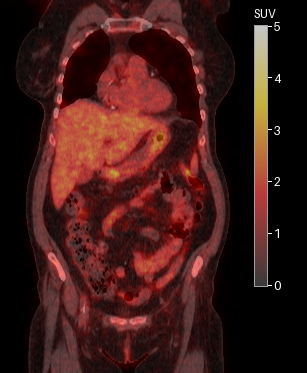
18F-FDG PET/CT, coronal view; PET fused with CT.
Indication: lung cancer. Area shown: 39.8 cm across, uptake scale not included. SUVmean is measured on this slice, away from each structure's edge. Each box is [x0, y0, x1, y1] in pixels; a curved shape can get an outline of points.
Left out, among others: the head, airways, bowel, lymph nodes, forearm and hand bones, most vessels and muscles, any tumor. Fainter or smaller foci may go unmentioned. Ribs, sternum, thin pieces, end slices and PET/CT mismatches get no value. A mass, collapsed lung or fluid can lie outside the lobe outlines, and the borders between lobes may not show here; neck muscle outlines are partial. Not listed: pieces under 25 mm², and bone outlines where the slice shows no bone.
The plane lies in the front part of the trunk.
| Structure | Location | Uptake |
|---|---|---|
| gallbladder | [78, 165, 92, 183] | SUVmean 1.6 |
| liver | [50, 99, 165, 209] | SUVmean 2.1 |
| left lower lobe | [192, 116, 200, 126] | - |
| right lower lobe | [82, 94, 91, 96] | - |
| right middle lobe | [60, 69, 102, 106] | SUVmean 0.4 |
| left upper lobe | [129, 30, 199, 117] | SUVmean 0.5 |
| right upper lobe | [65, 30, 108, 70] | SUVmean 0.4 |
| pancreas | [114, 167, 137, 181] and [106, 186, 111, 190] | - |
| spleen | [190, 152, 197, 173] | - |
| stomach | outline 151,129 167,129 169,131 169,140 162,149 145,164 137,164 126,168 122,173 114,177 106,177 107,172 125,165 130,157 146,143 | SUVmean 2.0 |
| myocardium | [135, 77, 172, 111] | SUVmean 1.3 |
| right atrium | [96, 67, 117, 106] | SUVmean 1.3 |
| left ventricle | [144, 82, 167, 108] | SUVmean 1.5 |
| right ventricle | [116, 66, 146, 111] | SUVmean 1.6 |
| aorta | [112, 54, 122, 65] | - |
| right external iliac or femoral artery | [79, 294, 85, 325] | - |
| right external iliac or femoral vein | [84, 306, 88, 320] | - |
| portal and splenic vein | [106, 137, 110, 140] | - |
| pulmonary artery | [128, 54, 145, 68] | SUVmean 1.5 |
| right gluteus minimus | [53, 270, 56, 278] | - |
| left iliopsoas | [181, 268, 191, 301] | - |
| right iliopsoas | [63, 276, 78, 316] | SUVmean 0.9 |
| left ilium | [191, 255, 202, 276] | SUVmean 1.7 |
| left pubic bone near the pubic tubercle | [129, 317, 144, 325] | - |
| right ilium | outline 49,251 53,253 59,262 59,265 61,266 64,274 63,280 60,278 55,264 48,258 | SUVmean 1.7 |
| right pubic bone near the pubic tubercle | [109, 317, 125, 325] | - |
| sternum | [107, 17, 141, 29] | - |
| right ribs | [86, 30, 91, 35] and [73, 41, 78, 48] and [62, 58, 67, 65] and [59, 75, 62, 81] and [57, 94, 61, 102] and [53, 109, 57, 117] and [49, 133, 54, 143] | - |
| left ribs | [148, 22, 152, 27] and [162, 28, 170, 33] and [176, 37, 184, 42] and [187, 49, 193, 55] and [193, 66, 198, 72] and [197, 84, 202, 93] and [201, 111, 204, 119] and [200, 135, 203, 143] | - |